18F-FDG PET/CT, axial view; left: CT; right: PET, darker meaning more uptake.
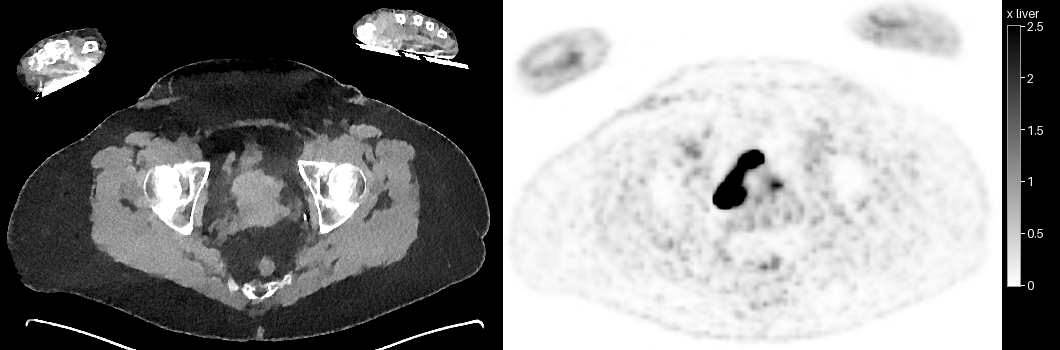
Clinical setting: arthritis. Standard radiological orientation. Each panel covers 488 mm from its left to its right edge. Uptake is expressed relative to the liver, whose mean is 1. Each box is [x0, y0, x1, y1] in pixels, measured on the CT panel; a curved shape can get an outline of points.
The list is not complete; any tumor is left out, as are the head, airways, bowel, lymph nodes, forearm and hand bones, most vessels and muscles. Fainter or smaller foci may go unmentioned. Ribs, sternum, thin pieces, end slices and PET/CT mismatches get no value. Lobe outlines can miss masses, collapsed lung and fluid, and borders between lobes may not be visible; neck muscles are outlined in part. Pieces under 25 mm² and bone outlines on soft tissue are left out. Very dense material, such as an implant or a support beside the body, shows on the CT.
The slice passes through the pelvis.
Structures:
- Bladder: [239, 145, 263, 167] and [221, 194, 228, 201]; peak above the display maximum of 2.5 x liver
- Left femoral artery: [317, 135, 328, 145]
- Right femoral artery: [177, 137, 188, 147]
- Left external iliac or femoral vein: [303, 142, 316, 158]
- Right external iliac or femoral vein: [188, 143, 200, 158]
- Left gluteus maximus: outline 412,206 416,217 413,238 400,253 366,265 310,295 291,299 281,296 284,289 290,288 301,274 319,263 337,243 388,222; about 0.2 x liver
- Right gluteus maximus: outline 98,212 117,225 166,243 199,263 225,285 236,297 236,302 221,301 112,255 97,238 95,222; about 0.2 x liver
- Left gluteus medius: [368, 172, 413, 227]; about 0.3 x liver
- Right gluteus medius: [94, 174, 142, 230]; about 0.3 x liver
- Left gluteus minimus: outline 378,165 384,166 382,191 371,210 360,218 358,209 371,193; about 0.3 x liver
- Right gluteus minimus: outline 126,188 133,189 139,195 146,207 159,219 159,222 151,221 126,198 124,194
- Left iliopsoas muscle: [318, 135, 360, 161]; about 0.3 x liver
- Right iliopsoas muscle: [146, 139, 183, 159]; about 0.2 x liver
- Left iliac bone, acetabulum and superior pubic ramus: outline 296,158 331,164 326,177 320,181 321,193 357,204 349,218 334,229 319,232 318,208 312,191 299,173; about 0.4 x liver
- Right iliac bone, acetabulum and superior pubic ramus: [153, 159, 211, 235]; about 0.3 x liver
- Coccyx or lowest sacrum: [229, 276, 291, 298]
- Left femur: [328, 162, 366, 206]; about 0.1 x liver
- Right femur: [143, 164, 183, 207]; about 0.1 x liver
Increased uptake in or close to the bladder lies at [210, 150, 260, 208]; peak above the display maximum of 2.5 x liver. The bladder's area of uptake on PET is larger than its outline on the CT.
There is also increased uptake at [269, 183, 277, 187] (peak above the display maximum of 2.5 x liver).